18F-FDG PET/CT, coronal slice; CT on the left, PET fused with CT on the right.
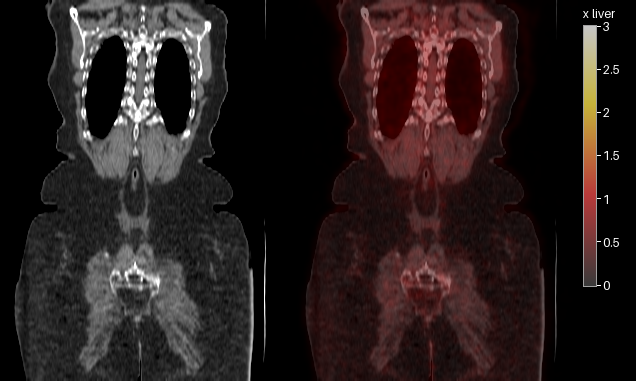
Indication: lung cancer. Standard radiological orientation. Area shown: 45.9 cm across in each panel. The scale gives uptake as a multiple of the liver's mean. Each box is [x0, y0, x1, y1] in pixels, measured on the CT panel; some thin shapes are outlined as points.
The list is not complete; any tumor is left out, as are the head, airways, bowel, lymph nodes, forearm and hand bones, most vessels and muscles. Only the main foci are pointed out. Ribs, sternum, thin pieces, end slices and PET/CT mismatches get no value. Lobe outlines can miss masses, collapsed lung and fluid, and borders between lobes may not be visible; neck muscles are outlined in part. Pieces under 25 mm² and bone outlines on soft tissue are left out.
The plane lies in the back part of the trunk.
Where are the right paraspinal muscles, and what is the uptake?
At [97, 125, 132, 174] and [113, 247, 132, 271] and [123, 9, 139, 33]; about 0.4 x liver.
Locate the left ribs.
At [161, 31, 185, 40] and [156, 44, 161, 49] and [184, 47, 191, 52] and [152, 56, 156, 65] and [190, 59, 194, 68] and [150, 72, 153, 77] and [191, 75, 194, 83] and [149, 84, 153, 93] and [191, 91, 194, 99] and [150, 100, 154, 105] and [190, 109, 194, 118] and [153, 116, 162, 121] and [183, 131, 189, 140].
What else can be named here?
Right ribs: [99, 28, 125, 36] and [124, 44, 129, 49] and [90, 47, 97, 52] and [127, 56, 131, 61] and [86, 59, 91, 65] and [127, 69, 131, 77] and [83, 72, 87, 80] and [124, 81, 129, 90] and [82, 87, 85, 96] and [122, 100, 126, 105] and [81, 109, 85, 118] and [115, 116, 121, 124] and [83, 131, 91, 140]
Left scapula: outline 206,22 209,22 210,27 209,30 206,31 205,36 203,36 202,37 202,40 200,41 199,58 200,59 200,65 201,66 201,74 200,77 198,77 198,72 200,71 200,62 197,55 198,52 198,41 196,40 196,37 195,36 187,36 185,28 188,28 188,30 190,31 191,34 201,34 202,31 204,30
Right gluteus maximus: [80, 256, 118, 368]; about 0.3 x liver
Upper lobe of the right lung: [92, 37, 124, 71]; about 0.4 x liver
Vertebrae (parts of 11 levels): [141, 6, 144, 11] and [141, 16, 144, 21] and [138, 25, 146, 36] and [127, 31, 160, 46] and [130, 47, 140, 55] and [146, 47, 155, 52] and [133, 56, 136, 65] and [146, 59, 151, 68] and [132, 72, 135, 80] and [145, 75, 148, 80] and [130, 87, 133, 96] and [143, 87, 147, 96] and [124, 97, 151, 124] and [121, 119, 126, 124] and [146, 119, 154, 124] and [133, 125, 138, 140] and [133, 147, 137, 155]
Left paraspinal muscles: [139, 128, 175, 180] and [146, 9, 162, 33] and [139, 247, 153, 271]; about 0.4 x liver
Right scapula: outline 70,9 75,9 77,21 82,31 95,31 97,25 99,28 95,36 85,37 82,68 83,41 77,25 71,18
Lower lobe of the left lung: [154, 53, 189, 130]; about 0.3 x liver
Left gluteus maximus: [156, 262, 200, 371]; about 0.3 x liver
Sacrum and coccyx: [109, 262, 159, 296]; about 0.3 x liver
Upper lobe of the left lung: [160, 41, 186, 58]
Lower lobe of the right lung: [86, 56, 125, 136]; about 0.4 x liver
Right iliac bone: [105, 253, 107, 258]